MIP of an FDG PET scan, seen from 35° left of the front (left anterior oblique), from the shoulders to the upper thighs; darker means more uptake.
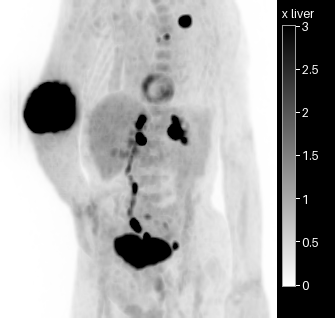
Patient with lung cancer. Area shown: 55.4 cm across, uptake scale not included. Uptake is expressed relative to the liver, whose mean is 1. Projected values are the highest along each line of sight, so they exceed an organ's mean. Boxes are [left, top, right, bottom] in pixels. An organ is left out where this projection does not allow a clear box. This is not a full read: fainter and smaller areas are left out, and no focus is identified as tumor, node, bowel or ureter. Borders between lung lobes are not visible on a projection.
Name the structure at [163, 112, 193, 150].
Left kidney, peak over 3 x liver, where the scale ends.
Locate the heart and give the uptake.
At [120, 57, 174, 115]; peak uptake 2.5 times the liver's mean.
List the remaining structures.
Right kidney: [123, 109, 151, 165]; peak over 3 x liver, where the scale ends
Urinary bladder: [112, 232, 179, 270]; peak over 3 x liver, where the scale ends
Liver: [86, 94, 153, 180]; projected value about 1.1 x the liver's mean
An area of increased uptake lies at the level of the chest, 28 cm right of the midline, covering [22, 79, 77, 135]; peak over 3 x liver, where the scale ends. There is a focus of increased uptake in the left lung field, in or next to the left upper lobe (peak over 3 x liver, where the scale ends), at [177, 14, 192, 28]. Focal uptake in the left lung field, in or next to the left upper lobe, at [162, 32, 170, 40]: peak uptake 2.5 times the liver's mean.
Further areas of uptake project over the abdomen or pelvis at [128, 217, 143, 233] and [131, 182, 138, 195]; highest among them: peak over 3 x liver, where the scale ends.